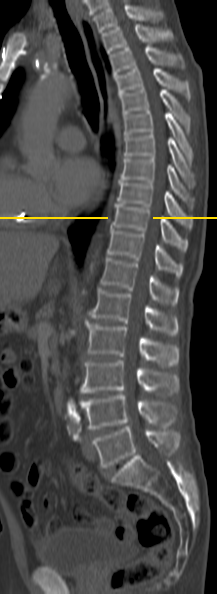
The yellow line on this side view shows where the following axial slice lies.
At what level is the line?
Level: T10.
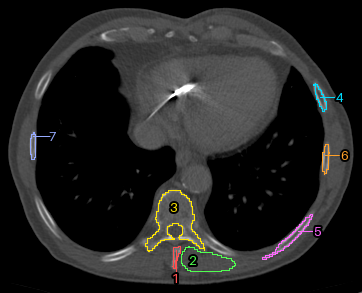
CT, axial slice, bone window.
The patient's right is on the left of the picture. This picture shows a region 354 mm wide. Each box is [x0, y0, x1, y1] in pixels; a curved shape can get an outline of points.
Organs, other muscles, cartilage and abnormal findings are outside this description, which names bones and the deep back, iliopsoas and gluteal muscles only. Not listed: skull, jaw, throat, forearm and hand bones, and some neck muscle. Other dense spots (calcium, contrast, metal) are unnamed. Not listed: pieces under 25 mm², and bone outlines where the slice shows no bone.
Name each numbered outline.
1: T9 vertebra
2: left deep back muscles
3: T10 vertebra
4: left 7th rib
5: left 9th rib
6: left 8th rib
7: right 8th rib
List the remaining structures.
Left 6th rib: [275, 43, 286, 56]
Left 10th rib: [194, 222, 234, 254]
Right 7th rib: [35, 72, 50, 99]
Right 9th rib: [36, 198, 60, 237]
Right 10th rib: [102, 246, 137, 260] and [140, 237, 147, 245]
Right deep back muscles: [125, 247, 171, 271]